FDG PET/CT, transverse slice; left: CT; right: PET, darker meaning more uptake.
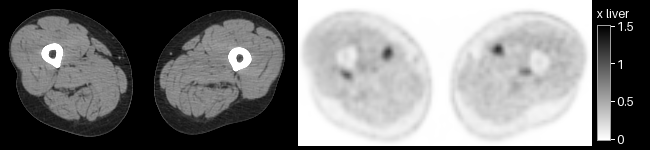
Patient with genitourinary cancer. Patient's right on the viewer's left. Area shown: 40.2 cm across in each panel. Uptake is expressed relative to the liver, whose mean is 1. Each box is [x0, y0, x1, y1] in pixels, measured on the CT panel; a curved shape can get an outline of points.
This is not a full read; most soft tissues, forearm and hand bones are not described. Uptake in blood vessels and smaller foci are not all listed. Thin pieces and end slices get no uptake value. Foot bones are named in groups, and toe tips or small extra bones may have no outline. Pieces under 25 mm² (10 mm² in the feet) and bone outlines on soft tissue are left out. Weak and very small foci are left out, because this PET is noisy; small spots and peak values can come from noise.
Thighs.
[{"structure": "left femur", "location": "[228, 47, 251, 70]", "uptake": "mean uptake 0.2 times the liver's"}, {"structure": "right femur", "location": "[41, 43, 62, 67]", "uptake": "mean uptake 0.2 times the liver's"}]